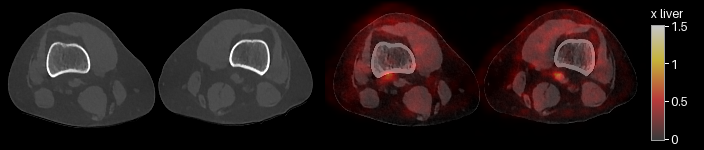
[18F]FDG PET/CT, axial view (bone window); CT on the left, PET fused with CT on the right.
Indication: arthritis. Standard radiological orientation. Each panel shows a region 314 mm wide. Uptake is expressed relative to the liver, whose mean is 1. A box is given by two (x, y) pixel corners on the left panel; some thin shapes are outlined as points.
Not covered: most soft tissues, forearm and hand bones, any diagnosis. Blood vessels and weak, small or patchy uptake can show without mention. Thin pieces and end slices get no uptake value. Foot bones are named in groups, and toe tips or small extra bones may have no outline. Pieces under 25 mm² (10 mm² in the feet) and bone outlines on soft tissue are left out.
Thigh level.
Left femur (229, 38)-(270, 74): about 0.1 x liver. The right femur is at (45, 41)-(90, 77), about 0.1 x liver.